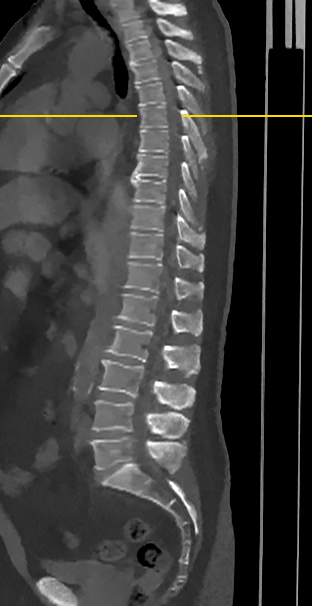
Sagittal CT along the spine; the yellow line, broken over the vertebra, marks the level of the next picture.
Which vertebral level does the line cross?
Level: T6.
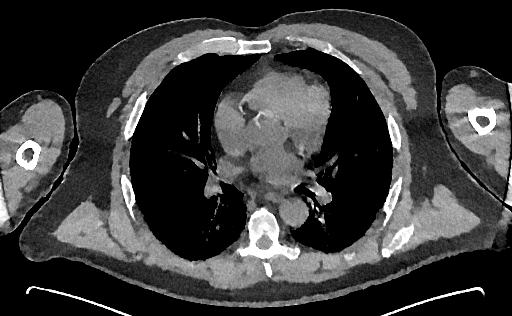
CT, axial slice, soft-tissue window.
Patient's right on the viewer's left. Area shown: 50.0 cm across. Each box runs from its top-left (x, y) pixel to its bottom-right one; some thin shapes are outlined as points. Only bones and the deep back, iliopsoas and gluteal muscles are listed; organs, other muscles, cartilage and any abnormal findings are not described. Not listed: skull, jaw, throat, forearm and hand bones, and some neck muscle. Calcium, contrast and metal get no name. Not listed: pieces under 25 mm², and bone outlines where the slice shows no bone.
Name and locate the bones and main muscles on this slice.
| Structure | Location |
|---|---|
| part of T5 | (265, 265) to (271, 276) |
| T6 vertebra | (249, 209) to (278, 242) and (242, 245) to (297, 258) |
| left 4th rib | (334, 52) to (359, 73) |
| left 5th rib | (388, 115) to (400, 148) |
| left 6th rib | (385, 177) to (400, 224) |
| right 4th rib | (178, 54) to (187, 60) |
| right 5th rib | outline (144, 92) (145, 103) (139, 119) (134, 126) (133, 133) (126, 139) (124, 131) (127, 121) (131, 117) (135, 103) |
| right 6th rib | (121, 175) to (134, 216) |
| sternum | (237, 40) to (270, 53) |
| left humerus | (468, 108) to (496, 133) |
| right humerus | (15, 140) to (40, 169) |
| left scapula | (382, 226) to (412, 256) |
| left deep back muscles | (272, 257) to (313, 277) |
| right deep back muscles | (217, 257) to (262, 280) |